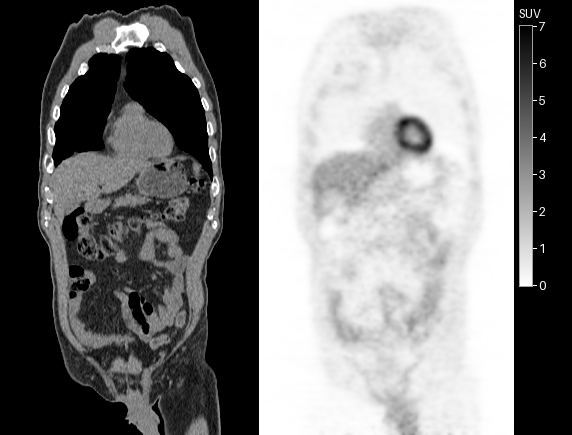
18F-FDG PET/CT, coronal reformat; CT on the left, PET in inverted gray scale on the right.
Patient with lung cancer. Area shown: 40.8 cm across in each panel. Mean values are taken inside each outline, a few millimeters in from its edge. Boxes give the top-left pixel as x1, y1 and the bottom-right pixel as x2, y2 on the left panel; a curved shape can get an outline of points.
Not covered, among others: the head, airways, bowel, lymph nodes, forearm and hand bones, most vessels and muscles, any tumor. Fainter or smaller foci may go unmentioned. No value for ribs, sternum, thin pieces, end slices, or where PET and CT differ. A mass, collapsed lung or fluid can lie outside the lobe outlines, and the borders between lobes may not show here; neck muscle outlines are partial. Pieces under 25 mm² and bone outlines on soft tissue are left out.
The plane lies in the front part of the trunk.
The gallbladder is at x1=65 y1=202 x2=78 y2=213. The liver is at x1=50 y1=152 x2=150 y2=222, SUVmean about 2.3. The left lower lobe is at x1=183 y1=129 x2=211 y2=177, SUVmean about 0.2, well below the liver. Right lower lobe at x1=54 y1=159 x2=61 y2=162. Right middle lobe, x1=53 y1=105 x2=110 y2=158, SUVmean about 0.3, well below the liver. Left upper lobe, x1=125 y1=49 x2=204 y2=147, SUVmean about 0.3, well below the liver. Right upper lobe, x1=62 y1=54 x2=119 y2=108, SUVmean about 0.6, well below the liver. Pancreas, x1=113 y1=193 x2=148 y2=207, SUVmean about 1.3, below the liver. The stomach is at x1=136 y1=159 x2=186 y2=198 and x1=87 y1=199 x2=110 y2=211, SUVmean about 0.8, well below the liver. The myocardium is at outline 146,120 159,120 171,129 175,145 169,155 149,155 139,143 139,127, SUVmean about 5.0, well above the liver. Left ventricle, x1=146 y1=126 x2=170 y2=153, SUVmean about 3.8, above the liver. Right ventricle x1=109 y1=103 x2=150 y2=158: SUVmean about 2.0, similar to the liver. Sternum at x1=111 y1=22 x2=144 y2=51. Right ribs: x1=78 y1=64 x2=83 y2=74 and x1=62 y1=86 x2=68 y2=96 and x1=53 y1=107 x2=58 y2=119 and x1=48 y1=129 x2=54 y2=143 and x1=45 y1=156 x2=52 y2=171. The left ribs are at x1=158 y1=45 x2=164 y2=51 and x1=174 y1=62 x2=183 y2=72 and x1=193 y1=79 x2=199 y2=87 and x1=201 y1=99 x2=208 y2=110 and x1=207 y1=124 x2=212 y2=134 and x1=209 y1=146 x2=214 y2=160 and x1=211 y1=176 x2=218 y2=194.